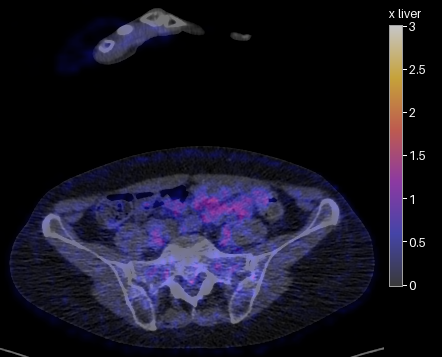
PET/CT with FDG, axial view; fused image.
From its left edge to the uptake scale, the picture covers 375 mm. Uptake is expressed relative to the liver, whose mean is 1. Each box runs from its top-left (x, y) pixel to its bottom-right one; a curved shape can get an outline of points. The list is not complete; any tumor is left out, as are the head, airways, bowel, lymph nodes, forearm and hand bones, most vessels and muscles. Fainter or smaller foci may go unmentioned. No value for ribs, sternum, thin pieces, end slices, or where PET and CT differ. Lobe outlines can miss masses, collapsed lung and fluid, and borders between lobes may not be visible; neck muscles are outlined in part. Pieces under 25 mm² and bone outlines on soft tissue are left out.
Pelvis.
Right iliac artery: (146, 221) to (159, 235). Left iliac vein at (218, 230) to (231, 245). The right iliac vein is at (149, 236) to (161, 248). The left deep back muscles are at (198, 295) to (225, 325), mean uptake 0.2 times the liver's. The right deep back muscles are at (158, 301) to (188, 326), mean uptake 0.1 times the liver's. Left gluteus maximus (257, 275) to (291, 308): mean uptake 0.2 times the liver's. Right gluteus maximus, (89, 284) to (125, 315), mean uptake 0.2 times the liver's. Left gluteus medius outline (323, 227) (330, 227) (327, 237) (278, 282) (266, 286) (266, 275) (275, 256): mean uptake 0.2 times the liver's. Right gluteus medius, outline (51, 239) (85, 252) (107, 267) (121, 292) (112, 294) (95, 282) (63, 257) (52, 246), mean uptake 0.2 times the liver's. Left iliopsoas, (228, 218) to (293, 251) and (306, 212) to (314, 223), mean uptake 0.3 times the liver's. Right iliopsoas (74, 224) to (147, 260): mean uptake 0.3 times the liver's. Left ilium outline (323, 198) (333, 199) (338, 206) (336, 223) (315, 229) (275, 252) (265, 267) (250, 312) (239, 322) (232, 323) (229, 301) (237, 291) (238, 283) (251, 274) (251, 255) (270, 252) (302, 232) (314, 220): mean uptake 0.3 times the liver's. The right ilium is at outline (48, 213) (59, 216) (62, 226) (75, 241) (112, 261) (128, 264) (131, 282) (141, 287) (153, 304) (156, 328) (146, 329) (135, 323) (122, 286) (105, 261) (67, 241) (45, 235) (41, 224), mean uptake 0.2 times the liver's. Sacrum (129, 239) to (251, 315): mean uptake 0.5 times the liver's.